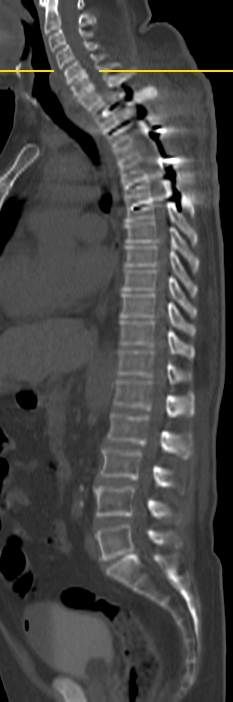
Sagittal CT along the spine; the yellow line, broken over the vertebra, marks the level of the next picture.
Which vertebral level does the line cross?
The line crosses the C5 vertebral body.
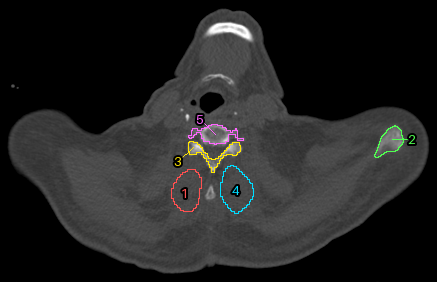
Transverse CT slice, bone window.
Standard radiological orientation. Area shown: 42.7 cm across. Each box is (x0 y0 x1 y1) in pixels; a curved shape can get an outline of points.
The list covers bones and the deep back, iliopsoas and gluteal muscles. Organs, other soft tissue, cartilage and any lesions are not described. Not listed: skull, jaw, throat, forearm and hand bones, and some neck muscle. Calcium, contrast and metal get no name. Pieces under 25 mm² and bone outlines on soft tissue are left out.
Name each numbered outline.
1: right deep back muscles (part)
2: left scapula
3: C6 vertebra
4: left deep back muscles (part)
5: C5 vertebra
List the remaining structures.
Part of C7: (206 187 214 198)